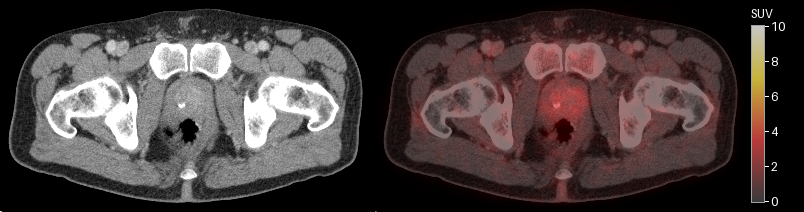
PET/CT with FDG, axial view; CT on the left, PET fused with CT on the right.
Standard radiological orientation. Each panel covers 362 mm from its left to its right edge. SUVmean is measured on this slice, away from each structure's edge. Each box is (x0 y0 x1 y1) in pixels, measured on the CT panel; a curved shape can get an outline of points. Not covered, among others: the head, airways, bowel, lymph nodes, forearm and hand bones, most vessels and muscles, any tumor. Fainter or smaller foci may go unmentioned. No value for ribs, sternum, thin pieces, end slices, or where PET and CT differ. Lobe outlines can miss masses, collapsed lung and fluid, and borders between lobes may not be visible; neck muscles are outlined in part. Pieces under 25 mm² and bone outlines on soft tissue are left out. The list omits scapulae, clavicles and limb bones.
Pelvis.
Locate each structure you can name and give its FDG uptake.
[{"structure": "left iliac or femoral artery", "location": "(258 40 268 50)"}, {"structure": "right iliac or femoral artery", "location": "(107 41 115 50)"}, {"structure": "left iliac or femoral vein", "location": "(246 41 257 53)"}, {"structure": "right iliac or femoral vein", "location": "(115 43 128 54)"}, {"structure": "left gluteus maximus", "location": "(207 134 337 187)", "uptake": "SUVmean 0.6"}, {"structure": "right gluteus maximus", "location": "(36 135 168 185)", "uptake": "SUVmean 0.6"}, {"structure": "left iliopsoas", "location": "(267 47 305 76)", "uptake": "SUVmean 0.9"}, {"structure": "right iliopsoas", "location": "(76 49 108 73)", "uptake": "SUVmean 1.0"}, {"structure": "left hip bone", "location": "(190 43 229 79) and (244 97 274 146)", "uptake": "SUVmean 1.4"}, {"structure": "right hip bone", "location": "(106 87 137 150) and (150 43 186 79)", "uptake": "SUVmean 1.4"}, {"structure": "coccyx or lowest sacrum", "location": "(181 169 195 179)"}]